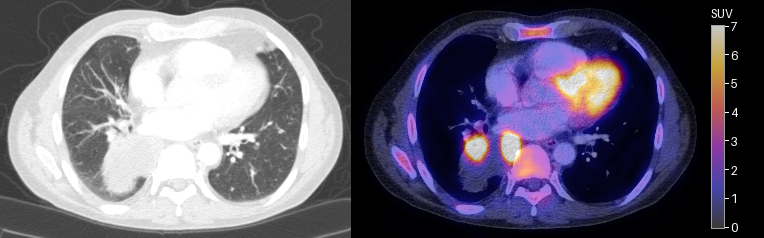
18F-FDG PET/CT, transverse slice (lung window); CT on the left, PET fused with CT on the right.
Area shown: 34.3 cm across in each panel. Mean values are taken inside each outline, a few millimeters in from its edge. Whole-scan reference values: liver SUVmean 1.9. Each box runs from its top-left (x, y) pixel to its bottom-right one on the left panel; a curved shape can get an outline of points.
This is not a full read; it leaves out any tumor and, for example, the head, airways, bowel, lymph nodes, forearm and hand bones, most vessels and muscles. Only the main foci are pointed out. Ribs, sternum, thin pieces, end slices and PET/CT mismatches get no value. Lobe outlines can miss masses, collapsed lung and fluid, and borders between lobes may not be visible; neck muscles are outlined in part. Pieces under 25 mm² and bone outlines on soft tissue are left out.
The slice passes through the chest.
Left lower lobe (208, 102) to (303, 202): SUVmean 0.4, well below the liver. The right lower lobe is at outline (70, 108) (103, 112) (113, 119) (127, 116) (100, 134) (97, 150) (101, 162) (94, 176) (101, 178) (101, 189) (110, 196) (126, 195) (136, 182) (144, 181) (134, 195) (123, 201) (105, 201) (90, 192) (76, 175) (62, 131) (62, 111), SUVmean 0.4, well below the liver. The right middle lobe is at (62, 36) to (140, 118), SUVmean 0.5, well below the liver. Left upper lobe (250, 48) to (301, 116): SUVmean 0.4, well below the liver. Myocardium (199, 60) to (267, 119): SUVmean 6.5, well above the liver. Left atrium (147, 100) to (218, 138): SUVmean 1.7, similar to the liver. The right atrium is at (130, 59) to (166, 102), SUVmean 1.7, similar to the liver. Left ventricle: (195, 77) to (246, 108). Right ventricle, (159, 42) to (235, 75), SUVmean 1.8, similar to the liver. Aorta (198, 143) to (220, 164) and (171, 77) to (190, 101): SUVmean 1.6, below the liver. The left deep back muscles are at (184, 197) to (227, 219), SUVmean 1.1. The right deep back muscles are at (135, 199) to (174, 219), SUVmean 1.1. Right scapula (37, 147) to (60, 177): SUVmean 3.0. Sternum at (159, 24) to (199, 39). Vertebrae (parts of three levels) at (158, 145) to (194, 179) and (185, 185) to (195, 190) and (161, 191) to (195, 204) and (176, 206) to (181, 215). Right ribs at (59, 65) to (70, 95) and (53, 114) to (61, 141) and (62, 160) to (80, 190) and (150, 174) to (160, 194) and (101, 205) to (128, 213). Left ribs: (267, 32) to (291, 58) and (302, 77) to (307, 102) and (299, 123) to (307, 147) and (267, 169) to (295, 204) and (195, 172) to (217, 199).
A focus of increased uptake lies in the chest, right of the midline, next to the spine, at (143, 137) to (170, 180); peak above SUV 7, the top of the scale. There is a focus of increased uptake in the chest, right of the midline (peak above SUV 7, the top of the scale), at (106, 129) to (135, 164). There is a focus of increased uptake in the sternum (peak SUV 4.9 in this picture), at (170, 30) to (188, 34). A focus of increased uptake lies in the spine, at (164, 160) to (181, 176); peak SUV 4.8 in this picture. A focus of increased uptake lies in the chest, near the midline, next to the spine, at (184, 159) to (194, 178); peak SUV 3.4 in this picture. At the edge of a vertebra, degenerative change or muscle can take up FDG; infection, inflammation or a tumor can look the same.